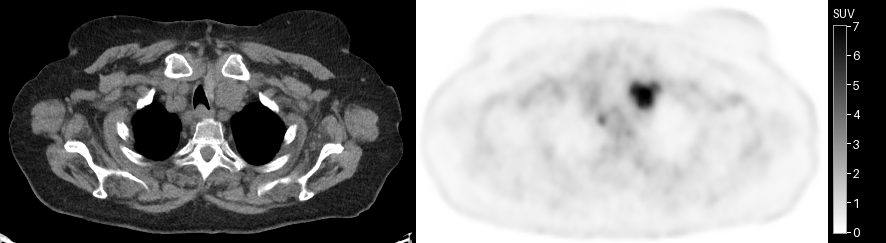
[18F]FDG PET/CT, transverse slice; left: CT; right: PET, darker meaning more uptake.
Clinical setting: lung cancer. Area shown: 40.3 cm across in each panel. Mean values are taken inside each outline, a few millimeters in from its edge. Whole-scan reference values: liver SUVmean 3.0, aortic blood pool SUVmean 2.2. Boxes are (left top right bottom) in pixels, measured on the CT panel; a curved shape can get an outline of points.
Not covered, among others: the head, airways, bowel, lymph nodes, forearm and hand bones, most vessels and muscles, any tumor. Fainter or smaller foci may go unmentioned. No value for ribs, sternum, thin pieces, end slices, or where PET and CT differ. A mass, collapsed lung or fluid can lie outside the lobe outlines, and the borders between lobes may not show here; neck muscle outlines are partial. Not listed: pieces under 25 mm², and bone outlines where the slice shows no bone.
Level of the thoracic inlet.
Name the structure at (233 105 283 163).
Left upper lobe, SUVmean 0.4, well below the liver.
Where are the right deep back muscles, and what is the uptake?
At (168 165 200 190); SUVmean 1.0.
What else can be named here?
Right upper lobe: (135 104 180 158); SUVmean 0.5, well below the liver
Right clavicle: (164 54 192 77); SUVmean 1.4
Left clavicle: (222 55 251 80); SUVmean 1.3
Right scapula: outline 69,140 82,142 95,164 124,171 134,179 109,174 102,183 105,196 96,196 94,191 99,185 98,178 80,153 65,148; SUVmean 1.0
Left scapula: outline 328,143 338,143 342,150 327,155 309,177 306,188 312,193 311,196 300,198 302,185 295,179 265,187 292,174 300,177 306,173
Left ribs: (260 95 277 112) and (284 127 294 143) and (223 143 250 167) and (255 157 286 171)
Left thyroid lobe: (204 73 217 96)
Vertebrae (parts of two levels): (193 119 222 144) and (177 147 237 176); SUVmean 2.0
Left deep back muscles: (209 168 237 190); SUVmean 0.8
Right ribs: (137 92 152 109) and (118 124 128 139) and (177 141 192 155) and (123 149 148 165)
There is a focus of increased uptake in the lower neck or upper chest, left of the midline, next to the left thyroid lobe (peak above SUV 7, the top of the scale), at (214 83 241 108).